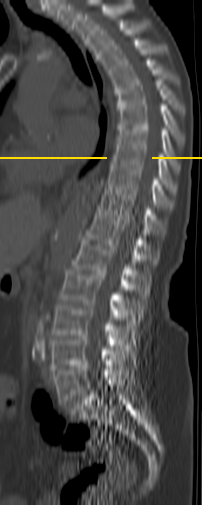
Sagittal CT along the spine; the yellow line, broken over the vertebra, marks the level of the next picture.
The slice is at T9.
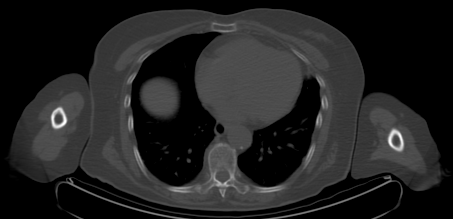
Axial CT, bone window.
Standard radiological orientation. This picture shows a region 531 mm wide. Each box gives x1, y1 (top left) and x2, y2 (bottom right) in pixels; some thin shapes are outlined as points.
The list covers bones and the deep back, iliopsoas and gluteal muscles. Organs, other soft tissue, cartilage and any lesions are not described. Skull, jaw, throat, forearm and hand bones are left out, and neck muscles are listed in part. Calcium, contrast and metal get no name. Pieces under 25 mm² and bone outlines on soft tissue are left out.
[{"structure": "part of T8", "location": "x1=219 y1=189 x2=225 y2=196"}, {"structure": "T9", "location": "x1=199 y1=144 x2=246 y2=193"}, {"structure": "left rib 4", "location": "x1=294 y1=51 x2=308 y2=63"}, {"structure": "left rib 5", "location": "x1=317 y1=76 x2=324 y2=87"}, {"structure": "left rib 6", "location": "x1=322 y1=96 x2=327 y2=109"}, {"structure": "left rib 7", "location": "x1=316 y1=114 x2=321 y2=128"}, {"structure": "left rib 8", "location": "x1=304 y1=144 x2=314 y2=168"}, {"structure": "left rib 9", "location": "x1=252 y1=185 x2=284 y2=192 and x1=244 y1=184 x2=250 y2=190"}, {"structure": "right rib 4", "location": "x1=138 y1=48 x2=154 y2=62"}, {"structure": "right rib 5", "location": "x1=127 y1=71 x2=136 y2=84"}, {"structure": "right rib 6", "location": "x1=124 y1=94 x2=129 y2=107"}, {"structure": "right rib 7", "location": "x1=128 y1=116 x2=132 y2=131"}, {"structure": "right rib 8", "location": "x1=134 y1=147 x2=146 y2=176"}, {"structure": "right rib 9", "location": "x1=168 y1=184 x2=201 y2=192"}, {"structure": "sternum", "location": "x1=211 y1=22 x2=235 y2=31"}, {"structure": "left humerus", "location": "x1=387 y1=128 x2=403 y2=151"}, {"structure": "right humerus", "location": "x1=50 y1=106 x2=67 y2=129"}, {"structure": "left paraspinal muscles", "location": "x1=227 y1=190 x2=257 y2=202"}, {"structure": "right paraspinal muscles", "location": "x1=192 y1=190 x2=217 y2=201"}]